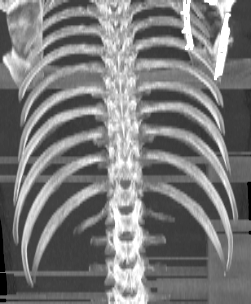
Thick-slab coronal CT projection of the posterior ribs.
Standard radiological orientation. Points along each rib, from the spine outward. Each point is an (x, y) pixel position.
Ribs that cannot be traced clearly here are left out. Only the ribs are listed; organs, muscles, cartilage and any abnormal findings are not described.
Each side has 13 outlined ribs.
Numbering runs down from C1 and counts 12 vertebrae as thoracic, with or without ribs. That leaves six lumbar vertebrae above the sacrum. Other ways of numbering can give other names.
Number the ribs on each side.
Right 3rd rib: (62, 2)
Right 4th rib: (84, 11) (64, 14) (45, 25)
Left 4th rib: (142, 6) (162, 4)
Right 5th rib: (87, 30) (66, 32) (46, 41)
Left 5th rib: (144, 23) (165, 20)
Right 6th rib: (89, 49) (68, 50) (48, 60)
Left 6th rib: (146, 42) (167, 40)
Right 7th rib: (90, 67) (69, 70) (49, 81)
Left 7th rib: (148, 63) (169, 63) (190, 70)
Right 8th rib: (91, 88) (70, 93) (50, 103)
Left 8th rib: (149, 85) (170, 85) (191, 92)
Right 9th rib: (92, 109) (71, 114) (51, 125)
Left 9th rib: (150, 107) (171, 106) (192, 114)
Right 10th rib: (93, 135) (73, 141) (52, 154)
Left 10th rib: (151, 131) (172, 132) (193, 142)
Right 11th rib: (94, 157) (74, 167) (53, 182)
Left 11th rib: (152, 154) (173, 160) (195, 173)
Right 12th rib: (95, 189) (75, 201) (54, 222)
Left 12th rib: (155, 189) (174, 193) (195, 210)
Right 13th rib: (96, 218) (76, 230)
Left 13th rib: (154, 214)